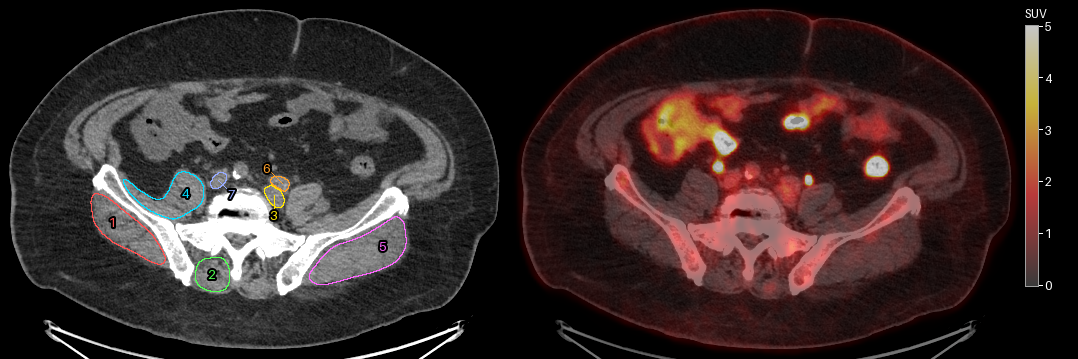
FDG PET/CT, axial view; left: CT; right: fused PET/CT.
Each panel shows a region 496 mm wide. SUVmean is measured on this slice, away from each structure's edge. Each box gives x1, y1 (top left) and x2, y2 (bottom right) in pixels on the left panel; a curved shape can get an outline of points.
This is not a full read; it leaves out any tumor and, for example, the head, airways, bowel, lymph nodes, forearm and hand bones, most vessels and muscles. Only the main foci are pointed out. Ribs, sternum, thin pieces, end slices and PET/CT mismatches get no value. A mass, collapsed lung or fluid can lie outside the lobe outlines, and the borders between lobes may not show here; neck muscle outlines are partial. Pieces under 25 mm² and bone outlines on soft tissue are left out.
Pelvic level.
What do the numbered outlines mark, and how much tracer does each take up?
1: right gluteus medius, SUVmean 0.4
2: right deep back muscles, SUVmean 0.5
3: left iliac vein, SUVmean 1.8
4: right iliopsoas, SUVmean 0.5
5: left gluteus medius, SUVmean 0.5
6: left iliac artery
7: right iliac vein
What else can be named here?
Right iliac artery: x1=232 y1=164 x2=246 y2=178
Left deep back muscles: x1=243 y1=263 x2=272 y2=296; SUVmean 0.7
Left gluteus maximus: x1=319 y1=290 x2=342 y2=297
Left iliopsoas: x1=285 y1=184 x2=377 y2=232; SUVmean 0.5
Left ilium: outline 392,187 406,197 408,207 404,214 397,211 355,234 326,245 298,285 283,294 279,292 279,271 310,236 341,232 352,227; SUVmean 1.3
Right ilium: outline 106,164 114,169 125,191 139,206 173,225 192,265 187,285 175,276 152,229 105,190 95,187 93,179; SUVmean 1.3
Sacrum: x1=176 y1=217 x2=303 y2=278; SUVmean 1.1
Vertebra: x1=211 y1=194 x2=263 y2=210
Further areas of uptake in the abdomen or pelvis: x1=201 y1=131 x2=223 y2=154, x1=354 y1=157 x2=375 y2=175, x1=273 y1=116 x2=295 y2=128, x1=201 y1=161 x2=210 y2=171 and x1=293 y1=175 x2=299 y2=184; highest among them: peak above SUV 5, the top of the scale.